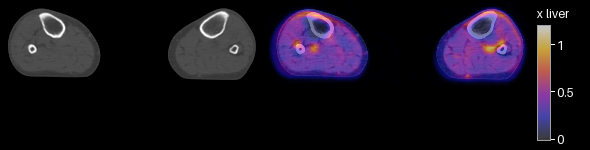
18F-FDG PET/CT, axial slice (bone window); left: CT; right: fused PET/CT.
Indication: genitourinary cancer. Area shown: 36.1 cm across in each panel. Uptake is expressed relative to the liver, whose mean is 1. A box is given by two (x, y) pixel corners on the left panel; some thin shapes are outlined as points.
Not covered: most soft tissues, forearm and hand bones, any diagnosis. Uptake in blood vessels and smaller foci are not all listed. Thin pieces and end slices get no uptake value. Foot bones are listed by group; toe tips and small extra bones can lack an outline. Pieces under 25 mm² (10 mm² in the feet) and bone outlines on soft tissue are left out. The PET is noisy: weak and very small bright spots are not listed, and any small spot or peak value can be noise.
The slice passes through the lower legs.
[{"structure": "left fibula", "location": "(230, 44)-(238, 53)"}, {"structure": "right fibula", "location": "(28, 44)-(36, 53)"}, {"structure": "left tibia", "location": "(199, 11)-(228, 38)", "uptake": "mean uptake 0.1 times the liver's"}, {"structure": "right tibia", "location": "(39, 12)-(65, 38)", "uptake": "mean uptake 0.2 times the liver's"}]